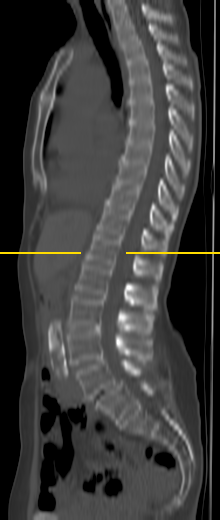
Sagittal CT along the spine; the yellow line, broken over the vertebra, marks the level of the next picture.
The line runs through the body of T12.
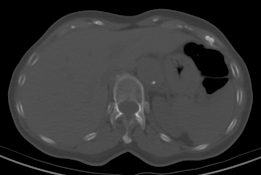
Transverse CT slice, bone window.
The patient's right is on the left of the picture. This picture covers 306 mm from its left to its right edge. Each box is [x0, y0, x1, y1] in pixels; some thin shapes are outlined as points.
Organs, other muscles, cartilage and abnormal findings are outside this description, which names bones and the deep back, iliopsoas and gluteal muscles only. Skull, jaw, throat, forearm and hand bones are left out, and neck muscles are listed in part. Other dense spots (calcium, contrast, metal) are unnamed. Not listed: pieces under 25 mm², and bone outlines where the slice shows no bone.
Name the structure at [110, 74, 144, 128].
T12 vertebra.
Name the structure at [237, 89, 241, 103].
Left 8th rib.
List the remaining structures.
Left 11th rib: [160, 134, 169, 141]
Right 10th rib: [40, 135, 54, 143]
Part of T11: [123, 133, 130, 142]
Left 7th rib: [230, 63, 238, 77]
Right 8th rib: [19, 75, 24, 84]
Right 7th rib: [28, 53, 37, 64]
Left 9th rib: [227, 118, 236, 131]
Right 11th rib: [84, 133, 95, 140]
Left deep back muscles: [133, 127, 174, 154]
Right 9th rib: [17, 102, 22, 115]
Right deep back muscles: [82, 126, 121, 151]
Left 10th rib: [195, 144, 207, 149]